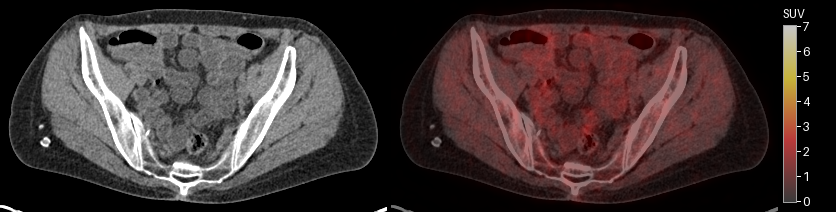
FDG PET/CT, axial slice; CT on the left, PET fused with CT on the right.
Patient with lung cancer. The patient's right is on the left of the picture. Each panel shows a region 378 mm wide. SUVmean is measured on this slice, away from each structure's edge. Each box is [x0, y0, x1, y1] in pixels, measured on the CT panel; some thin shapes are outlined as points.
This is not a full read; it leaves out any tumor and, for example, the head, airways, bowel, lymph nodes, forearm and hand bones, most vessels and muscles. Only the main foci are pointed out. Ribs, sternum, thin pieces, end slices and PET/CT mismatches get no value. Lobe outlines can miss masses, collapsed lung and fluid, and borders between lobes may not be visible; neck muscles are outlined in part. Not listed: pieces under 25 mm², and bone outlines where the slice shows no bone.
The slice passes through the pelvis.
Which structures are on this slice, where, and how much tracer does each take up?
| Structure | Location | Uptake |
|---|---|---|
| left iliac artery | [239, 72, 244, 81] | - |
| left iliac vein | [238, 82, 247, 98] | - |
| right iliac vein | [136, 75, 144, 85] | - |
| left gluteus maximus | outline 329,121 334,124 334,132 321,145 281,161 244,182 233,183 239,173 278,142 | SUVmean 0.6 |
| right gluteus maximus | outline 51,116 64,119 97,139 113,155 143,175 147,182 133,182 67,145 51,128 | SUVmean 0.7 |
| left gluteus medius | outline 312,46 326,56 334,73 340,98 337,109 328,117 305,123 270,140 268,136 273,127 313,88 315,72 312,71 309,49 | SUVmean 0.9 |
| right gluteus medius | outline 58,44 64,47 67,83 107,127 109,140 99,137 78,121 51,111 45,103 45,69 51,50 | SUVmean 0.8 |
| left gluteus minimus | outline 302,49 309,50 309,85 294,105 281,112 279,109 298,80 298,53 | SUVmean 0.7 |
| right gluteus minimus | outline 73,36 77,38 80,74 97,99 98,111 79,94 68,74 65,52 | SUVmean 0.9 |
| left iliopsoas | [245, 36, 289, 95] | SUVmean 0.9 |
| right iliopsoas | [95, 47, 137, 97] | SUVmean 0.8 |
| left ilium | outline 289,46 295,50 294,86 260,143 235,169 239,129 273,85 285,49 | SUVmean 1.0 |
| right ilium | outline 81,27 94,49 101,78 131,115 132,128 137,135 137,158 132,165 116,146 101,102 85,83 | SUVmean 1.0 |
| sacrum | outline 132,116 138,118 147,132 152,155 161,166 171,167 175,162 183,162 209,169 224,157 235,139 234,169 220,182 198,182 190,186 186,194 181,194 179,186 171,180 155,177 141,169 138,135 | SUVmean 0.9 |